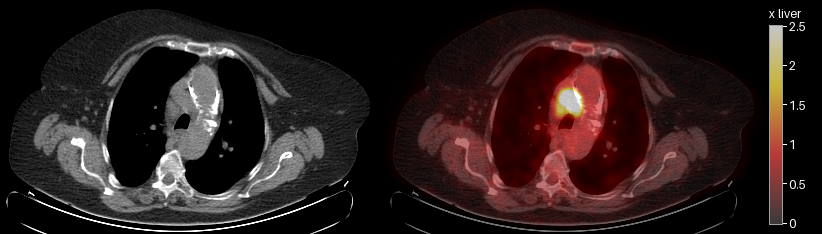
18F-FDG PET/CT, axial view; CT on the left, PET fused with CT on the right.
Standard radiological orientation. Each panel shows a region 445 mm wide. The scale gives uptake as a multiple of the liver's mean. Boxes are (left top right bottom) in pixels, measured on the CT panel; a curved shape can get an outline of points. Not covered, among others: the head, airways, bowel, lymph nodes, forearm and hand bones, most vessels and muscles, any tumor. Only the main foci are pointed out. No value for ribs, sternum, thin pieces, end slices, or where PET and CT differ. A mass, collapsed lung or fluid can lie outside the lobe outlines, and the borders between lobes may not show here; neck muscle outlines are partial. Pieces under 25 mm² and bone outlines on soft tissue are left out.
The slice passes through the chest.
Structures:
- Left lower lobe: (186 160 227 193); mean uptake 0.3 times the liver's
- Left upper lobe: (200 57 263 188); mean uptake 0.3 times the liver's
- Right upper lobe: (107 48 197 185); mean uptake 0.3 times the liver's
- Aorta: (191 65 217 109) and (179 122 210 160); mean uptake 0.8 times the liver's
- Left deep back muscles: (170 191 190 204)
- Right deep back muscles: (140 189 163 203); mean uptake 0.4 times the liver's
- Left scapula: (240 152 291 196)
- Right scapula: outline 74,138 80,138 84,141 85,168 99,175 112,190 111,194 105,193 105,187 98,177 87,173 82,168 82,149 71,142
- Sternum: (184 42 212 55)
- Vertebrae (parts of two levels): (163 150 183 172) and outline 162,161 164,166 178,173 178,180 189,191 189,196 179,189 173,189 166,195 159,188 152,186 158,180
- Right ribs: (106 101 112 126) and (103 145 108 162) and (109 174 119 188)
- Left ribs: (246 163 260 179) and outline 182,174 189,186 199,194 210,196 228,191 230,191 231,194 222,199 198,196 193,193 181,179 180,177
There is a focus of increased uptake in the chest, left of the midline, next to the aorta (peak above 2.5 times the liver's mean, the top of the scale), at (172 87 199 116).